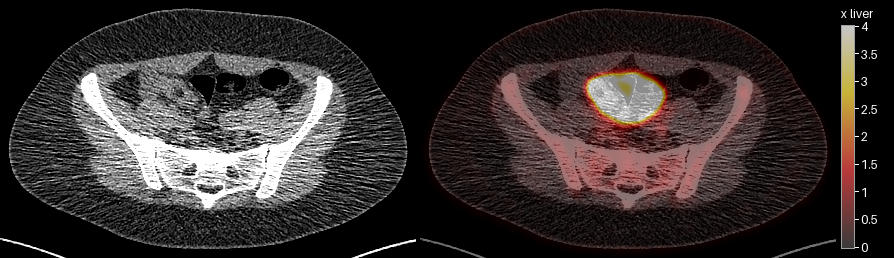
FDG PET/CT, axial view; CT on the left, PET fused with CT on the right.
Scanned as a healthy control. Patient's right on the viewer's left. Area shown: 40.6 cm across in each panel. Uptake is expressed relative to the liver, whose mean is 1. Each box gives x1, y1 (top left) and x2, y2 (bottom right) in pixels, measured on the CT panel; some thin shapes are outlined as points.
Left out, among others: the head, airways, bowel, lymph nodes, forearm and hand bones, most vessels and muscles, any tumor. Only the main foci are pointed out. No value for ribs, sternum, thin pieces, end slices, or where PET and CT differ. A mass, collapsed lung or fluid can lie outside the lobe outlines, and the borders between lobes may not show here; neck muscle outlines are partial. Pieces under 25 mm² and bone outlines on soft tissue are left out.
Pelvic level.
Anatomy and uptake:
- Left iliac artery: x1=233 y1=110 x2=243 y2=121
- Right iliac artery: x1=170 y1=105 x2=178 y2=116
- Left iliac vein: x1=237 y1=123 x2=247 y2=135
- Right iliac vein: x1=173 y1=117 x2=183 y2=127
- Left deep back muscles: x1=219 y1=196 x2=243 y2=207
- Right deep back muscles: x1=173 y1=191 x2=201 y2=207; mean uptake 0.2 times the liver's
- Left gluteus maximus: x1=277 y1=166 x2=324 y2=199; mean uptake 0.2 times the liver's
- Right gluteus maximus: outline 93,154 103,157 113,170 141,185 155,199 136,198 111,186 93,169 90,162; mean uptake 0.2 times the liver's
- Left gluteus medius: x1=284 y1=97 x2=344 y2=178; mean uptake 0.2 times the liver's
- Right gluteus medius: outline 76,106 83,106 126,146 138,163 138,175 128,175 94,147 74,118; mean uptake 0.2 times the liver's
- Left iliopsoas: x1=244 y1=83 x2=315 y2=139; mean uptake 0.2 times the liver's
- Right iliopsoas: x1=105 y1=90 x2=173 y2=135; mean uptake 0.2 times the liver's
- Left ilium: outline 318,76 326,77 332,83 329,101 317,122 287,157 275,190 269,196 259,198 256,193 265,176 268,146 289,139 310,115 316,104; mean uptake 0.6 times the liver's
- Right ilium: outline 90,73 96,74 99,93 116,119 133,133 158,142 155,145 155,170 160,189 148,186 130,146 85,99 80,86 82,79; mean uptake 0.6 times the liver's
- Sacrum: x1=156 y1=142 x2=266 y2=207; mean uptake 0.7 times the liver's
There is also increased uptake at x1=166 y1=72 x2=245 y2=124 (peak over 4 x liver, where the scale ends).